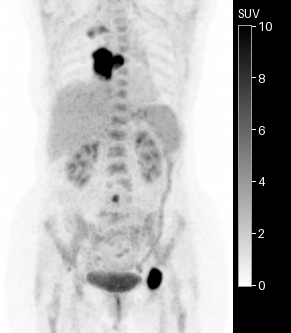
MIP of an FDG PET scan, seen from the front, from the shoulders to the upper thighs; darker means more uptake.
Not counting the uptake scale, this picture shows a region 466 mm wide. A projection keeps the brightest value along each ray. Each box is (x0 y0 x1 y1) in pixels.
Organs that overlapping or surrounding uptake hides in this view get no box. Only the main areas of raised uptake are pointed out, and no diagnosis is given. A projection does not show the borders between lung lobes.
From top to bottom:
Liver: (47 82 144 164); projected value about SUV 2.7
Spleen: (135 103 182 159); projected value about SUV 2.9
Left kidney: (126 122 168 186); peak SUV 7.0 in this picture
Right kidney: (61 134 104 191); peak SUV 6.1 in this picture
Urinary bladder: (86 271 143 299); peak SUV 7.9 in this picture
Increased uptake in the chest, right of the midline covers (90 43 126 84) (peak above SUV 10, the top of the scale). A focus of increased uptake lies over the left hip bone, at (145 266 163 291); peak above SUV 10, the top of the scale. There is a focus of increased uptake over the spine (peak SUV 7.8 in this picture), at (110 194 119 203). A focus of increased uptake lies over the right upper lobe, at (86 25 110 37); peak SUV 6.1 in this picture.
Further areas of uptake project over the abdomen or pelvis at (113 293 121 312); peak SUV 6.7 in this picture.